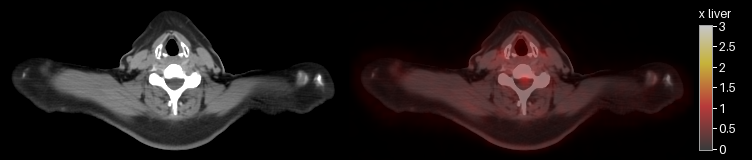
FDG PET/CT, transverse slice; left: CT; right: fused PET/CT.
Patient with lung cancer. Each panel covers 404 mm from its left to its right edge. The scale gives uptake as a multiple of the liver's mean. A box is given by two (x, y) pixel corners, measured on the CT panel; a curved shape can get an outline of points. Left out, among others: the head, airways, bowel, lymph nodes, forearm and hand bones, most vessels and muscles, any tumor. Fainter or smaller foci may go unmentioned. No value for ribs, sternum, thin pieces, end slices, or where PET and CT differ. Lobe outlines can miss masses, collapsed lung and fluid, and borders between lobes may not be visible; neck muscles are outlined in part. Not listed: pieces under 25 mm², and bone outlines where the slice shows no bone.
The slice passes through the middle of the neck.
Anatomy and uptake:
Left paraspinal muscles (part): (182, 99)-(197, 114)
Right paraspinal muscles (part): (149, 100)-(162, 108)
Cervical vertebrae (parts of two levels): (165, 64)-(181, 77) and outline (153, 73) (173, 91) (180, 88) (185, 81) (183, 77) (178, 76) (181, 73) (186, 77) (196, 73) (200, 78) (196, 86) (187, 87) (180, 93) (174, 113) (173, 100) (167, 91) (150, 82) (150, 75)